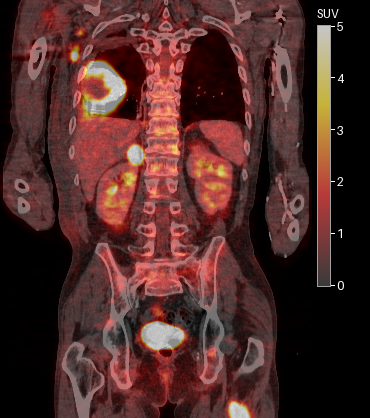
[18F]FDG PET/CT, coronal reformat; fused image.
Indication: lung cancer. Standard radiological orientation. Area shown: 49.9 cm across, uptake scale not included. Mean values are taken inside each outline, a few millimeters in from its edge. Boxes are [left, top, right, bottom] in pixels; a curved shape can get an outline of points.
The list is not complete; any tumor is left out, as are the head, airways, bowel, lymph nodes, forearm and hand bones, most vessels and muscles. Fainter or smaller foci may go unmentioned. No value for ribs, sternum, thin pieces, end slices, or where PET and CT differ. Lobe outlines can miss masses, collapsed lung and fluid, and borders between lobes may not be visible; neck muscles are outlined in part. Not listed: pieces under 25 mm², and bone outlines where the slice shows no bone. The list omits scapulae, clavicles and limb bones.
The plane lies in the back part of the trunk.
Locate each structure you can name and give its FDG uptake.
Outlined structures:
- Left kidney: [185, 146, 231, 214]; SUVmean about 1.9, above the liver
- Right kidney: [96, 161, 137, 224]; SUVmean about 1.9, above the liver
- Liver: [75, 117, 138, 200]; SUVmean about 1.3
- Left lower lobe: [181, 33, 243, 125]; SUVmean about 0.4, well below the liver
- Right lower lobe: [82, 31, 144, 118] and [138, 104, 142, 119] and [142, 84, 145, 91]; SUVmean about 0.6, below the liver
- Left upper lobe: [209, 30, 220, 35]
- Spleen: [199, 120, 243, 164]; SUVmean about 1.4, similar to the liver
- Left deep back muscles: [169, 0, 191, 26]; SUVmean about 0.6
- Right deep back muscles: [141, 0, 162, 25]; SUVmean about 0.6
- Left gluteus maximus: [246, 287, 270, 337]; SUVmean about 0.5
- Right gluteus maximus: [66, 308, 67, 313]
- Left gluteus medius: [218, 247, 239, 314]; SUVmean about 0.5
- Right gluteus medius: [63, 255, 106, 343]; SUVmean about 0.4
- Right gluteus minimus: [99, 304, 107, 328]
- Left psoas: outline 180,169 184,187 193,205 196,225 188,219 188,215 185,212 185,201 180,189
- Right psoas: [136, 181, 142, 206] and [132, 213, 137, 223]
- Left hip bone: [200, 235, 224, 383]; SUVmean about 0.8
- Right hip bone: [94, 242, 131, 388]; SUVmean about 0.7
- Sacrum: [127, 255, 199, 306]; SUVmean about 1.4
- Vertebrae (parts of 15 levels): [164, 0, 167, 3] and [162, 8, 168, 18] and [141, 13, 148, 22] and [158, 21, 171, 30] and [144, 28, 187, 44] and [152, 42, 160, 53] and [169, 43, 178, 55] and [151, 63, 160, 80] and [169, 63, 175, 78] and [149, 83, 176, 97] and [148, 99, 177, 114] and [146, 117, 177, 132] and [145, 137, 179, 154] and [143, 156, 177, 174] and [144, 178, 158, 196] and [165, 178, 177, 191] and [143, 201, 154, 213] and [169, 203, 180, 212] and [136, 222, 154, 236] and [171, 222, 187, 234] and [171, 240, 196, 254] and [127, 241, 153, 255] and [155, 258, 164, 260]; SUVmean about 1.5
- Right ribs: [136, 13, 139, 16] and outline 124,14 128,14 133,18 130,20 113,20 112,22 108,22 95,35 93,35 94,30 99,23 102,23 103,21 111,21 112,19 and [130, 28, 144, 35] and [136, 42, 149, 52] and [82, 45, 92, 58] and [146, 58, 153, 70] and [77, 66, 85, 82] and [147, 75, 152, 88] and [73, 91, 79, 106] and [146, 92, 150, 101] and [69, 116, 75, 133] and [69, 145, 73, 157] and [74, 175, 78, 184]
- Left ribs: outline 204,16 219,19 225,23 232,35 212,22 205,22 202,20 and [188, 28, 205, 35] and [180, 42, 189, 52] and [230, 44, 242, 60] and [175, 59, 182, 72] and [238, 66, 246, 82] and [174, 76, 180, 88] and [243, 89, 248, 103] and [175, 93, 179, 104] and [244, 111, 249, 127] and [244, 140, 248, 153] and [243, 170, 246, 178]
On PET there is increased uptake at [219, 170, 221, 173], in or next to the left kidney (peak SUV 4.3 in this picture). On PET there is increased uptake at [109, 186, 115, 192], in or next to the right kidney (peak over SUV 5, where the scale ends).
An area of increased uptake lies in the chest, right of the midline, next to the right lower lobe, covering [81, 59, 125, 114]; peak over SUV 5, where the scale ends. A focus of increased uptake lies in the left thigh, at [229, 402, 248, 417]; peak over SUV 5, where the scale ends. A focus of increased uptake lies in the chest, right of the midline, at [70, 46, 78, 60]; peak over SUV 5, where the scale ends. Focal uptake in the chest, right of the midline, at [79, 30, 81, 33]: peak SUV 3.3 in this picture.
There is also increased uptake at [141, 322, 182, 348] and [127, 145, 143, 163] (highest among them: peak over SUV 5, where the scale ends).